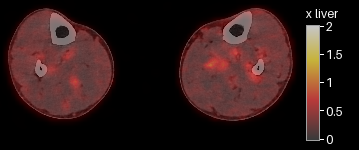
PET/CT with FDG, axial view; PET fused with CT.
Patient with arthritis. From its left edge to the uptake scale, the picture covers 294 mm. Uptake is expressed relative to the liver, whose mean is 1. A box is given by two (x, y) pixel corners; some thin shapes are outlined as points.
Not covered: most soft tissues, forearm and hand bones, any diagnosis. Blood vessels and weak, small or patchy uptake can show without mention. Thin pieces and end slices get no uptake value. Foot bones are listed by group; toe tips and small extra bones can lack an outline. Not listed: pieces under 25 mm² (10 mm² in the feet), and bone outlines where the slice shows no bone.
The slice passes through the lower legs.
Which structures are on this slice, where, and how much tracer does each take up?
Structures:
- Left fibula: (252, 59)-(263, 75)
- Right fibula: (36, 60)-(47, 76)
- Left tibia: (223, 11)-(253, 44); about 0.1 x liver
- Right tibia: (49, 13)-(74, 46); about 0.1 x liver